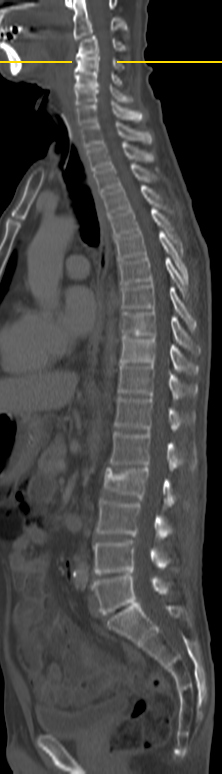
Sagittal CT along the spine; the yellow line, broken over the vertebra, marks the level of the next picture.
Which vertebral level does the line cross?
The line runs through the body of C4.
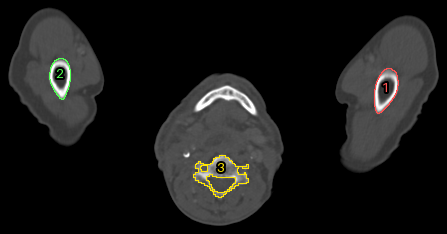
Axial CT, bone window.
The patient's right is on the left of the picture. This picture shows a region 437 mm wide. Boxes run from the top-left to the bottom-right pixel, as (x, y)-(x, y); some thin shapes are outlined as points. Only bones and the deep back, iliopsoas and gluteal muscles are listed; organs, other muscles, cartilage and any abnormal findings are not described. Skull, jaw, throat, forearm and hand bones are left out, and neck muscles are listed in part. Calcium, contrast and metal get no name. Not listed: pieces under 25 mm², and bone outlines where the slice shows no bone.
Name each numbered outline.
1: left humerus
2: right humerus
3: C4 vertebra